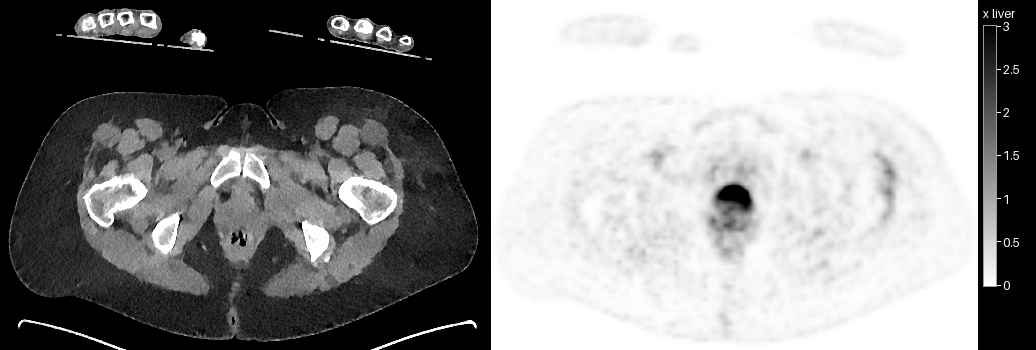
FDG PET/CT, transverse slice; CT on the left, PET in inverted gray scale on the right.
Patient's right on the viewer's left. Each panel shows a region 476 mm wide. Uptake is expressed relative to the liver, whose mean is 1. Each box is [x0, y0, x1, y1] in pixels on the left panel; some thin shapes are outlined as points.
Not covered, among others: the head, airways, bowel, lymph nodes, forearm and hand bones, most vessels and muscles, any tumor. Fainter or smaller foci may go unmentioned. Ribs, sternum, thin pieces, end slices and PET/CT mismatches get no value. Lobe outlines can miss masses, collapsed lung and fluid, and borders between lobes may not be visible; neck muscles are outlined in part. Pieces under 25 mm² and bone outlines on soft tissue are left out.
Pelvic level.
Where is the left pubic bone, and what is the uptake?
At [243, 150, 270, 189]; mean uptake 0.7 times the liver's.
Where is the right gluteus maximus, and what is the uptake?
Outline 87,225 129,235 154,257 200,275 207,283 206,290 165,287 114,264 91,245 85,230; mean uptake 0.2 times the liver's.
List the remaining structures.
Urinary bladder: [234, 182, 251, 193]
Left femur: [338, 176, 397, 223]; mean uptake 0.2 times the liver's
Left ischium: [301, 222, 328, 261]; mean uptake 0.3 times the liver's
Right iliopsoas: [130, 154, 152, 176]; mean uptake 0.2 times the liver's
Right ischium: [152, 214, 178, 255]; mean uptake 0.3 times the liver's
Right femur: [83, 176, 147, 226]; mean uptake 0.2 times the liver's
Left iliopsoas: [330, 160, 349, 179]; mean uptake 0.2 times the liver's
Right pubic bone: [209, 150, 239, 187]; mean uptake 0.7 times the liver's
Left gluteus maximus: outline 387,223 392,225 392,231 383,247 363,268 344,281 321,290 281,298 273,298 268,293 268,282 281,272 294,266 324,265 353,235; mean uptake 0.2 times the liver's
On PET there is increased uptake at [225, 184, 260, 210], in or next to the urinary bladder (peak over 3 x liver, where the scale ends). The bladder's area of uptake on PET is larger than its outline on the CT.